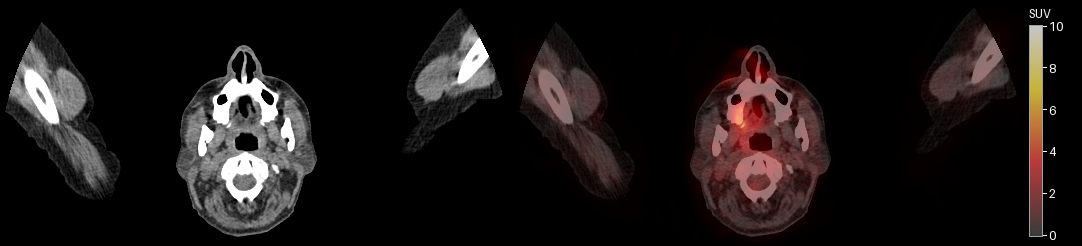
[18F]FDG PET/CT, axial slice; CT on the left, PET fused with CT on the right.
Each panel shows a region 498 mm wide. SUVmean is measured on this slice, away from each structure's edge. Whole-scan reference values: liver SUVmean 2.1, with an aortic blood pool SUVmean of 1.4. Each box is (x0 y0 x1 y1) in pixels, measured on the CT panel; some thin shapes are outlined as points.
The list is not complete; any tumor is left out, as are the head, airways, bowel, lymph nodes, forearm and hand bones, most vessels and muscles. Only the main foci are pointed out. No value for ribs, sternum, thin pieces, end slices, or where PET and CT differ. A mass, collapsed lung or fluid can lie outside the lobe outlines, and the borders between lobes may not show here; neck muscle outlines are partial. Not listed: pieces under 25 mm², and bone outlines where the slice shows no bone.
Level of the upper cervical spine.
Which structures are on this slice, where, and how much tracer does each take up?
| Structure | Location | Uptake |
|---|---|---|
| left humerus | (458 42 487 82) | SUVmean about 0.9 |
| right humerus | (24 70 57 122) | SUVmean about 0.8 |
| cervical vertebrae (parts of two levels) | (221 153 267 176) and (240 160 250 173) and (272 165 277 172) and outline 234,171 230,181 238,191 248,191 260,185 259,192 253,198 244,196 238,201 232,195 228,188 228,180 224,177 230,176 | - |
There is a focus of increased uptake at the level of the upper neck, right of the midline, in front of the spine (peak SUV 4.9 in this picture), at (219 103 247 148). There is a focus of increased uptake at the level of the upper neck, over 4 cm in front of the spine, near the midline (peak SUV 3.3 in this picture), at (243 68 251 77).